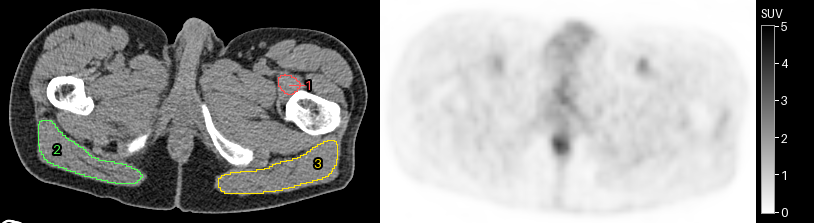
PET/CT with FDG, axial view; CT on the left, PET in inverted gray scale on the right.
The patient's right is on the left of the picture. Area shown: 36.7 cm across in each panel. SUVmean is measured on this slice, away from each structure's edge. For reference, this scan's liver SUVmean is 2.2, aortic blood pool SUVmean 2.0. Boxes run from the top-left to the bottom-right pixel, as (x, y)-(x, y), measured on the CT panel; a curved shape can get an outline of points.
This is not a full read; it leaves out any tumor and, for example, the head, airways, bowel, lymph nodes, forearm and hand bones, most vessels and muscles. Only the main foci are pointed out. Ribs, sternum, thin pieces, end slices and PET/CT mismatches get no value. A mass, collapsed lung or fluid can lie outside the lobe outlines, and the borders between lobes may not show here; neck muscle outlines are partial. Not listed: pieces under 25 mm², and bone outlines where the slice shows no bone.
The slice passes through the pelvis.
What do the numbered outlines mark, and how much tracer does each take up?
1: left iliopsoas, SUVmean 0.8
2: right gluteus maximus, SUVmean 0.5
3: left gluteus maximus, SUVmean 0.5
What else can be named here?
Left inferior pubic (ischiopubic) ramus and ischium: outline (202, 105) (206, 106) (213, 125) (224, 139) (252, 152) (252, 159) (246, 165) (233, 164) (217, 150) (205, 125); SUVmean 0.9
Right inferior pubic (ischiopubic) ramus and ischium: (130, 136)-(146, 151)
Left femur: (285, 91)-(340, 135); SUVmean 0.5
Right femur: (47, 76)-(92, 114); SUVmean 0.5